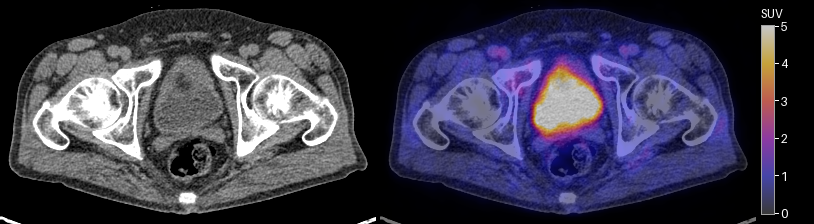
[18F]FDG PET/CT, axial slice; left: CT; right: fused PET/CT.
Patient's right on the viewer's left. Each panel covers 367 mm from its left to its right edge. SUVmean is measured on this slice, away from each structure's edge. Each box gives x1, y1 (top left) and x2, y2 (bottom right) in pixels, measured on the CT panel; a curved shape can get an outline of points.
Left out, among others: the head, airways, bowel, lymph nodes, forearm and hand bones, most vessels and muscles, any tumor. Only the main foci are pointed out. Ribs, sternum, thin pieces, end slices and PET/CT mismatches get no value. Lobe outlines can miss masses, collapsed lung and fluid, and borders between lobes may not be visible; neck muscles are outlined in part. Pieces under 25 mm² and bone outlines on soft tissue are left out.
Pelvic level.
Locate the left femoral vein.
At x1=239 y1=46 x2=249 y2=56.
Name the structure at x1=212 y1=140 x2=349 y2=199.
Left gluteus maximus, mean SUV 0.7.
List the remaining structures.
Left femur: x1=253 y1=74 x2=337 y2=145; mean SUV 0.4
Right pelvic bone around the acetabulum: outline 153,60 160,60 162,67 157,78 137,97 135,136 140,158 136,158 117,145 101,141 93,131 123,116 129,107 129,97 112,77 119,69 137,68; mean SUV 0.9
Left iliopsoas muscle: x1=261 y1=48 x2=292 y2=72; mean SUV 0.8
Left acetabulum, superior pubic ramus and ischium: outline 213,54 246,66 257,74 246,93 246,105 257,109 277,125 274,133 246,155 236,153 236,89 231,82 213,72 210,62; mean SUV 0.8
Right iliopsoas muscle: x1=76 y1=51 x2=106 y2=68; mean SUV 1.0
Coccyx or lowest sacrum: x1=179 y1=193 x2=195 y2=202
Bladder: x1=154 y1=60 x2=222 y2=130; peak above the display maximum of SUV 5
Right femoral artery: x1=107 y1=45 x2=117 y2=56
Right gluteus maximus: outline 29,145 53,153 111,160 154,185 163,198 152,201 91,179 39,169 24,158; mean SUV 0.6
Right femur: x1=32 y1=77 x2=121 y2=149; mean SUV 0.4
Right femoral vein: x1=118 y1=46 x2=131 y2=59
Left femoral artery: x1=249 y1=43 x2=258 y2=55